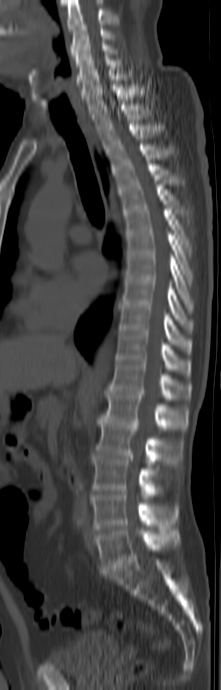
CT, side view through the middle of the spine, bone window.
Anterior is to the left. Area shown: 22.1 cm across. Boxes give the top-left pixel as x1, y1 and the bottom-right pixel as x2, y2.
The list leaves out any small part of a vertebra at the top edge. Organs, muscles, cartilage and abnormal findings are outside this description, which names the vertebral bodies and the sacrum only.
C2: x1=67 y1=0 x2=83 y2=29 (cut by the top edge). C3: x1=72 y1=28 x2=88 y2=44. The C4 vertebra is at x1=74 y1=45 x2=90 y2=60. C5: x1=80 y1=60 x2=95 y2=76. C6 at x1=82 y1=78 x2=100 y2=94. The C7 vertebra is at x1=87 y1=93 x2=102 y2=109. T1: x1=95 y1=110 x2=110 y2=129. T2 at x1=101 y1=130 x2=118 y2=146. T3 at x1=108 y1=149 x2=130 y2=169. T4: x1=116 y1=170 x2=138 y2=189. The T5 vertebra is at x1=120 y1=190 x2=145 y2=209. The T6 vertebra is at x1=124 y1=210 x2=151 y2=234. The T7 vertebra is at x1=127 y1=235 x2=155 y2=254. T8 at x1=126 y1=255 x2=155 y2=279. The T9 vertebra is at x1=123 y1=280 x2=153 y2=304. The T10 vertebra is at x1=119 y1=305 x2=150 y2=334. T11: x1=117 y1=335 x2=146 y2=364. T12: x1=112 y1=365 x2=144 y2=389. L1: x1=103 y1=390 x2=139 y2=424. The L2 vertebra is at x1=98 y1=425 x2=133 y2=454. L3: x1=95 y1=455 x2=128 y2=489. L4: x1=91 y1=490 x2=126 y2=529. L5 at x1=96 y1=530 x2=131 y2=564. The sacrum and coccyx are at x1=103 y1=555 x2=201 y2=679.